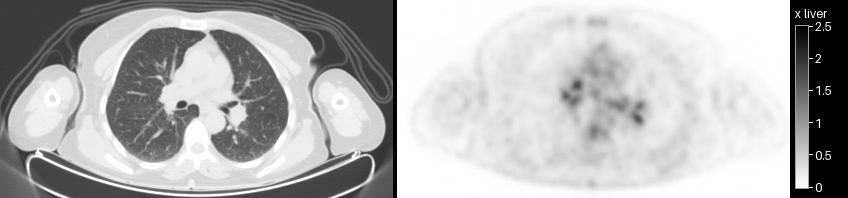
FDG PET/CT, axial slice (lung window); left: CT; right: PET, darker meaning more uptake.
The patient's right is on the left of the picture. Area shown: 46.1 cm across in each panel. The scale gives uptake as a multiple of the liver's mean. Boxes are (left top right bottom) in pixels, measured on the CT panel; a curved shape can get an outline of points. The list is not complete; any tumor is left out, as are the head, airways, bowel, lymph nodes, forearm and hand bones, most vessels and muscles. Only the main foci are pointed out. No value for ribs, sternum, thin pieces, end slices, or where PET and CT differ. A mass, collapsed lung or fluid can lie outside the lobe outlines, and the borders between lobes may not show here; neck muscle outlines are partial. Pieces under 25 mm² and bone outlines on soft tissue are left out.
Chest.
The lower lobe of the left lung is at (210 112 288 162), about 0.3 x liver. Lower lobe of the right lung, (107 104 198 162), about 0.3 x liver. Upper lobe of the left lung, (210 30 288 115), about 0.3 x liver. The upper lobe of the right lung is at (105 27 204 116), about 0.2 x liver. Aorta, (186 50 211 75) and (204 112 225 132), about 0.8 x liver. Pulmonary artery, outline 217,58 225,61 229,71 222,84 210,86 188,98 174,102 168,100 168,93 172,89 187,86 205,76 and (234 108 244 121), about 0.8 x liver. Left paraspinal muscles: (201 161 224 174). Right paraspinal muscles at (168 160 193 174). Left humerus: (332 93 347 108). The right humerus is at (44 89 60 106). Left scapula: (258 157 284 176). The right scapula is at (106 154 132 173). Sternum at (182 20 205 29). Vertebrae (parts of two levels), outline 194,122 203,125 208,142 205,146 196,141 190,145 189,151 195,155 208,152 216,161 209,158 199,161 185,158 176,164 177,159 187,151 186,130 and (194 162 198 167), about 1.0 x liver. The right ribs are at (112 49 126 82) and (101 97 106 112) and (104 124 110 137) and (115 141 125 155) and (141 163 166 167). Left ribs: (266 56 278 76) and (285 88 291 102) and (288 113 293 127) and (275 134 285 150) and (235 160 260 167).
Focal uptake in the chest, right of the midline, next to the pulmonary artery, at (177 81 183 84): up to 1.7 x liver.